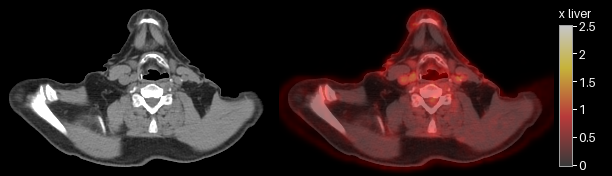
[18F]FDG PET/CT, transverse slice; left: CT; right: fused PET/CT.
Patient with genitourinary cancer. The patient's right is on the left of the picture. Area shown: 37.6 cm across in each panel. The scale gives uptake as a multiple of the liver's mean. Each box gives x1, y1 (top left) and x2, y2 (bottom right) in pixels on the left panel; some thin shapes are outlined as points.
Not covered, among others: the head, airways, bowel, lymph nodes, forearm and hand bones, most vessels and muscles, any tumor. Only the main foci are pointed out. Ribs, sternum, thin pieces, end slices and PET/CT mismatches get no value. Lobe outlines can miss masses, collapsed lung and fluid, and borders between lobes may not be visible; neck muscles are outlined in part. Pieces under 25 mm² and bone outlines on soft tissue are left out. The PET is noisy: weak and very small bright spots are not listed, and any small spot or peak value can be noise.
Middle of the neck.
Left paraspinal muscles (part) x1=159 y1=110 x2=177 y2=130: about 0.5 x liver. Right paraspinal muscles (part), x1=128 y1=113 x2=146 y2=130, about 0.5 x liver. The right clavicle is at x1=45 y1=85 x2=57 y2=100. Right scapula outline 41,87 45,95 44,104 65,132 37,114 30,106 32,98: about 0.4 x liver. Cervical vertebrae (parts of three levels) at x1=141 y1=84 x2=162 y2=95 and x1=130 y1=87 x2=136 y2=91 and x1=132 y1=90 x2=171 y2=112 and x1=150 y1=120 x2=156 y2=131.